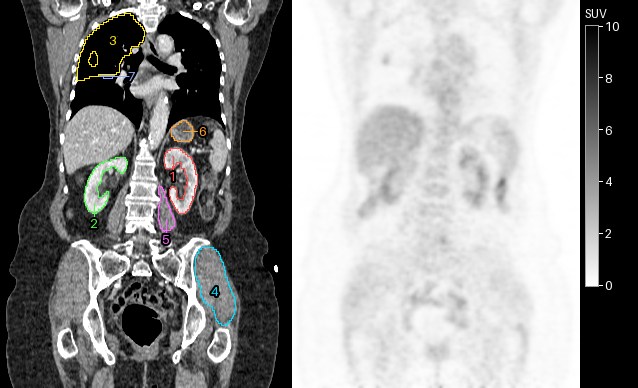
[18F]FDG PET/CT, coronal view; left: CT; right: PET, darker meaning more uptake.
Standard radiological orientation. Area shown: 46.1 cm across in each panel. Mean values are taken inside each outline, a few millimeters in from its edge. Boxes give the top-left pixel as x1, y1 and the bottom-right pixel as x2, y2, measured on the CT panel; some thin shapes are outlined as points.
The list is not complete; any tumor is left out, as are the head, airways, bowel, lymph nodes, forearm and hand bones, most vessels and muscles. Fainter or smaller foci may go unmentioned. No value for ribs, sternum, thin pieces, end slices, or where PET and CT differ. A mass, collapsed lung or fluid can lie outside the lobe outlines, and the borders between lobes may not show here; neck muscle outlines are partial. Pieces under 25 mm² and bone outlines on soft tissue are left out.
The plane lies in the middle of the trunk.
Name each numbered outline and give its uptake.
1: left kidney, mean SUV 2.5
2: right kidney, mean SUV 2.6
3: upper lobe of the right lung, mean SUV 0.5
4: left gluteus medius, mean SUV 1.1
5: left psoas muscle, mean SUV 0.8
6: stomach with its contents, mean SUV 1.3
7: middle lobe of the right lung
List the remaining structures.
Right adrenal: x1=121 y1=148 x2=125 y2=153
Liver: x1=63 y1=107 x2=133 y2=173; mean SUV 2.6
Lower lobe of the left lung: x1=167 y1=81 x2=223 y2=128; mean SUV 0.6
Lower lobe of the right lung: x1=71 y1=73 x2=141 y2=126; mean SUV 0.5
Upper lobe of the left lung: x1=158 y1=13 x2=220 y2=83; mean SUV 0.5
Spleen: x1=209 y1=129 x2=227 y2=173; mean SUV 1.9
Left atrium: x1=140 y1=82 x2=156 y2=93
Aorta: x1=148 y1=92 x2=167 y2=147 and x1=158 y1=36 x2=172 y2=53; mean SUV 2.0
Portal or splenic vein: x1=196 y1=148 x2=206 y2=153
Pulmonary artery: x1=167 y1=56 x2=180 y2=66; mean SUV 2.2
Right gluteus maximus: x1=50 y1=298 x2=59 y2=316
Right gluteus medius: x1=56 y1=247 x2=86 y2=325; mean SUV 1.3
Left gluteus minimus: x1=204 y1=304 x2=206 y2=308
Right psoas muscle: x1=107 y1=184 x2=126 y2=233; mean SUV 1.1
Left iliac bone, acetabulum and ischium: outline 191,238 203,238 208,242 205,245 201,245 192,257 194,299 202,307 204,325 194,337 194,340 180,351 178,361 174,363 172,359 173,352 181,350 184,319 188,305 187,292 177,284 179,272 181,271 181,257 177,251 187,244; mean SUV 0.9
Right iliac bone, acetabulum and ischium: outline 78,240 87,240 89,244 101,253 98,257 98,267 105,279 105,286 97,292 95,301 103,326 103,342 114,358 113,363 110,365 104,361 101,353 94,351 92,339 83,323 85,309 90,303 88,288 89,264 81,249 71,245; mean SUV 1.1
Sacrum: x1=99 y1=249 x2=129 y2=284 and x1=153 y1=249 x2=180 y2=284 and x1=132 y1=261 x2=150 y2=275; mean SUV 1.2
Left clavicle: x1=195 y1=4 x2=200 y2=8
Right clavicle: x1=103 y1=0 x2=109 y2=6
Left femur: x1=207 y1=328 x2=230 y2=363; mean SUV 0.6
Right femur: x1=57 y1=328 x2=76 y2=357; mean SUV 0.5
Left humerus: x1=223 y1=0 x2=250 y2=25; mean SUV 0.6
Right humerus: x1=56 y1=0 x2=81 y2=16; mean SUV 0.5
Left scapula: x1=207 y1=2 x2=212 y2=8
Right scapula: x1=69 y1=15 x2=78 y2=20 and x1=92 y1=0 x2=98 y2=3
Vertebrae (parts of 9 levels): x1=127 y1=0 x2=133 y2=3 and x1=137 y1=0 x2=156 y2=5 and x1=139 y1=4 x2=158 y2=18 and x1=142 y1=19 x2=157 y2=31 and x1=136 y1=144 x2=152 y2=158 and x1=132 y1=161 x2=156 y2=179 and x1=126 y1=182 x2=156 y2=200 and x1=125 y1=202 x2=154 y2=220 and x1=125 y1=221 x2=155 y2=231 and x1=113 y1=240 x2=131 y2=250 and x1=149 y1=240 x2=171 y2=248; mean SUV 1.7
Right ribs: x1=110 y1=7 x2=135 y2=16 and x1=92 y1=22 x2=98 y2=29 and x1=79 y1=39 x2=83 y2=46 and x1=74 y1=54 x2=77 y2=61 and x1=71 y1=66 x2=75 y2=70 and x1=73 y1=77 x2=76 y2=83 and x1=70 y1=92 x2=73 y2=98 and x1=66 y1=111 x2=70 y2=119 and x1=60 y1=135 x2=63 y2=143 and x1=59 y1=163 x2=62 y2=170 and x1=64 y1=186 x2=66 y2=192
Left ribs: x1=162 y1=7 x2=164 y2=10 and x1=179 y1=11 x2=191 y2=18 and x1=202 y1=22 x2=208 y2=29 and x1=215 y1=39 x2=219 y2=46 and x1=219 y1=52 x2=223 y2=59 and x1=222 y1=64 x2=225 y2=70 and x1=220 y1=77 x2=223 y2=85 and x1=219 y1=94 x2=222 y2=102 and x1=221 y1=114 x2=225 y2=125 and x1=226 y1=141 x2=229 y2=149 and x1=226 y1=167 x2=229 y2=173 and x1=219 y1=189 x2=222 y2=194
Increased uptake in or close to the left kidney lies at x1=187 y1=172 x2=189 y2=175; SUV up to 4.1 here.
There is increased uptake outside the named organs at x1=206 y1=178 x2=211 y2=186 (SUV up to 5.5 here).